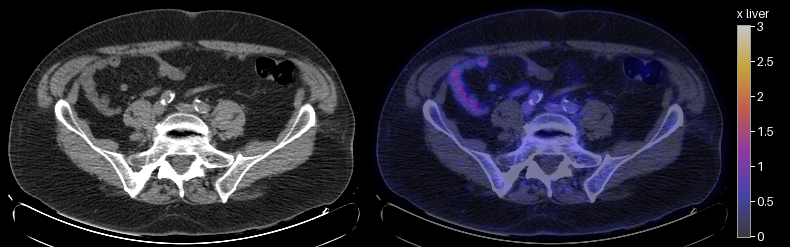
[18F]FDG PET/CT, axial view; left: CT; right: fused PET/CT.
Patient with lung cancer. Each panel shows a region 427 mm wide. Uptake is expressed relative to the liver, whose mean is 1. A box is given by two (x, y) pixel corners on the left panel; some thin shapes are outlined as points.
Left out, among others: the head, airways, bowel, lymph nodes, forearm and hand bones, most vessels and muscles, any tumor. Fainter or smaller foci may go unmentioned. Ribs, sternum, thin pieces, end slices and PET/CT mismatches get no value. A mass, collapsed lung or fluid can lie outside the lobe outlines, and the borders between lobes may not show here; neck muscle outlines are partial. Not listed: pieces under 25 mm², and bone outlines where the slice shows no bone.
Pelvic level.
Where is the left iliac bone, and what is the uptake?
Outline (306, 105) (314, 112) (313, 125) (250, 166) (223, 201) (216, 182) (229, 170) (237, 157) (264, 154) (279, 144) (290, 132) (300, 110); about 0.5 x liver.
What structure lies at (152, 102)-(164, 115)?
Right common iliac vein.
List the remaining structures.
Right iliopsoas muscle: (83, 125)-(89, 134)
Right gluteus medius: outline (59, 124) (110, 165) (118, 177) (118, 184) (109, 183) (82, 168) (69, 157) (57, 138) (56, 127); about 0.2 x liver
Left gluteus maximus: (247, 191)-(260, 198)
Sacrum: outline (160, 135) (174, 140) (205, 138) (215, 150) (231, 155) (232, 161) (221, 167) (208, 167) (200, 163) (200, 175) (181, 180) (181, 194) (179, 186) (170, 177) (159, 176) (159, 165) (147, 176) (141, 171) (144, 163) (136, 157) (148, 151); about 0.5 x liver
Right iliac bone: outline (60, 100) (68, 104) (74, 121) (93, 143) (103, 150) (119, 154) (132, 172) (139, 173) (144, 178) (142, 187) (133, 197) (125, 190) (112, 164) (59, 119) (55, 107); about 0.5 x liver
Vertebra: (156, 113)-(207, 133); about 0.5 x liver
Right psoas muscle: (124, 100)-(152, 133); about 0.2 x liver
Left paraspinal muscles: (187, 181)-(214, 203); about 0.3 x liver
Left gluteus medius: outline (311, 129) (314, 131) (311, 149) (302, 162) (255, 184) (243, 185) (243, 179) (254, 167); about 0.2 x liver
Right iliac artery: (160, 90)-(173, 103)
Right iliacus muscle: (91, 136)-(117, 150)
Left iliacus muscle: outline (294, 110) (297, 112) (296, 116) (283, 138) (260, 152) (243, 153) (243, 149) (252, 143) (274, 138)
Right paraspinal muscles: (143, 180)-(175, 203); about 0.3 x liver
Left psoas muscle: (211, 101)-(243, 135); about 0.2 x liver
Left iliac artery: (193, 100)-(210, 112)
Left iliac vein: (176, 103)-(193, 113)